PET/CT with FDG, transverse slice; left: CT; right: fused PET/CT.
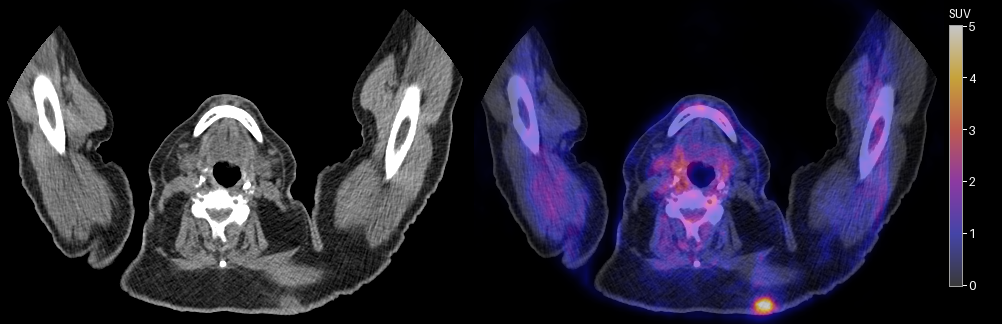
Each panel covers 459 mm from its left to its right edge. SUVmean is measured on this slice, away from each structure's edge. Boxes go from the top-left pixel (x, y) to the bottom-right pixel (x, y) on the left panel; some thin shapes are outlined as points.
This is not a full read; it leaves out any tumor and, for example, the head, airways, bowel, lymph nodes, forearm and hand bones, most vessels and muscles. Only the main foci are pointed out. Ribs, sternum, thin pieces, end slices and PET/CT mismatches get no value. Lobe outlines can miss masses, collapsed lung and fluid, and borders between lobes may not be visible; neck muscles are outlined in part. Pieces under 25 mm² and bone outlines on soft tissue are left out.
Level of the middle cervical spine.
Left humerus, (385, 84) to (419, 179), SUVmean about 1.4. Right humerus, (34, 74) to (64, 154), SUVmean about 1.1. The cervical vertebra is at (192, 191) to (248, 241), SUVmean about 1.4.
There is a focus of increased uptake at the level of the middle of the neck, far left of the midline (peak over SUV 5, where the scale ends), at (280, 298) to (299, 313).